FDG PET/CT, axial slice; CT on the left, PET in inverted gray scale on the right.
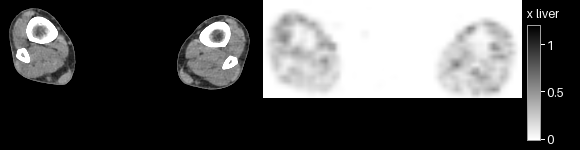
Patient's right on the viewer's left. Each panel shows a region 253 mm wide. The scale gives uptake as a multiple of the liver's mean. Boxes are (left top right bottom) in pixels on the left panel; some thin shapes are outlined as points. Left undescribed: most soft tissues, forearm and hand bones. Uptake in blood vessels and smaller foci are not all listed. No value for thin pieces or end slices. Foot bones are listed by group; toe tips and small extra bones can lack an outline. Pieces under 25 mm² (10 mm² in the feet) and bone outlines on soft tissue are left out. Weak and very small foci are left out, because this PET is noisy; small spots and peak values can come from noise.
The slice passes through the lower legs.
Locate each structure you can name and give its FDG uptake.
The left fibula is at (223 56 237 69). Right fibula: (16 48 29 62). The left tibia is at (199 21 230 47), mean uptake 0.1 times the liver's. The right tibia is at (26 16 57 43), mean uptake 0.2 times the liver's.